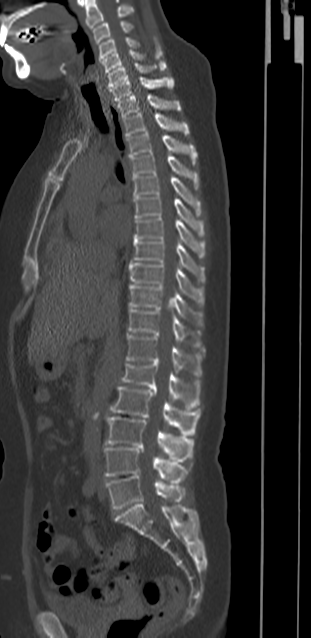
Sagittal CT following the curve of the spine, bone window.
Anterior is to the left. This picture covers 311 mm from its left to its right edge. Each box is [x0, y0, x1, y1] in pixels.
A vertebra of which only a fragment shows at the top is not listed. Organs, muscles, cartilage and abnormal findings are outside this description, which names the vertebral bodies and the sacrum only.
Vertebral bodies, top to bottom:
C2: [84, 0, 103, 27] (only partly shown)
C3: [93, 25, 109, 39]
C4: [100, 41, 114, 54]
C5: [103, 54, 119, 68]
C6: [109, 68, 125, 83]
C7: [112, 82, 130, 97]
T1: [119, 99, 138, 114]
T2: [125, 115, 144, 133]
T3: [129, 135, 151, 153]
T4: [132, 155, 154, 174]
T5: [134, 176, 158, 194]
T6: [135, 197, 160, 217]
T7: [137, 219, 163, 238]
T8: [135, 242, 163, 259]
T9: [132, 263, 163, 283]
T10: [131, 286, 161, 306]
T11: [129, 310, 158, 332]
T12: [127, 338, 156, 360]
L1: [125, 366, 155, 385]
L2: [114, 387, 150, 415]
L3: [109, 418, 145, 445]
L4: [106, 448, 138, 475]
L5: [109, 476, 141, 508]
Sacrum and coccyx: [114, 502, 206, 621]